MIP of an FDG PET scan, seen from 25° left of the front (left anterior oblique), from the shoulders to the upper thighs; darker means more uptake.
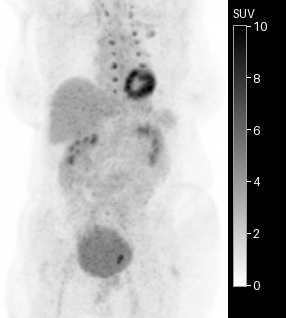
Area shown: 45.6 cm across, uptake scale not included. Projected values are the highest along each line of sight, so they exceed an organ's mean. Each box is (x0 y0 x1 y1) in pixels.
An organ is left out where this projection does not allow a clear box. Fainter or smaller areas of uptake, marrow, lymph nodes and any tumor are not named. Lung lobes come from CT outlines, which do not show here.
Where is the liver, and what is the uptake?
At (47 78 130 147); projected value about SUV 3.3.
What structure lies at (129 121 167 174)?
Left kidney, peak SUV 6.0 in this picture.
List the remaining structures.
Heart: (92 56 158 110); peak above SUV 10, the top of the scale
Right kidney: (59 130 105 174); peak SUV 6.7 in this picture
Spleen: (136 104 177 131); projected value about SUV 2.3
Urinary bladder: (77 226 134 281); peak SUV 8.1 in this picture
There is a focus of increased uptake in the chest, right of the midline (peak SUV 7.6 in this picture), at (110 61 117 69). Focal uptake over the left lower lobe, at (137 62 147 68): peak SUV 6.2 in this picture. There is a focus of increased uptake in the chest, right of the midline (peak SUV 6.2 in this picture), at (111 76 119 83). There is a focus of increased uptake in the chest, right of the midline (peak SUV 5.8 in this picture), at (108 40 116 45).